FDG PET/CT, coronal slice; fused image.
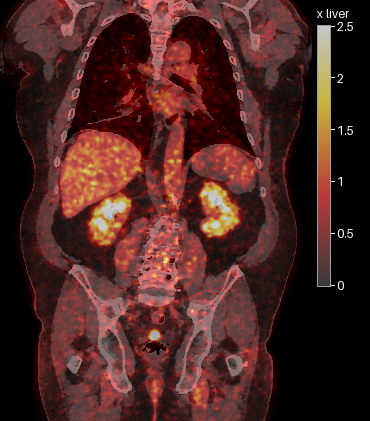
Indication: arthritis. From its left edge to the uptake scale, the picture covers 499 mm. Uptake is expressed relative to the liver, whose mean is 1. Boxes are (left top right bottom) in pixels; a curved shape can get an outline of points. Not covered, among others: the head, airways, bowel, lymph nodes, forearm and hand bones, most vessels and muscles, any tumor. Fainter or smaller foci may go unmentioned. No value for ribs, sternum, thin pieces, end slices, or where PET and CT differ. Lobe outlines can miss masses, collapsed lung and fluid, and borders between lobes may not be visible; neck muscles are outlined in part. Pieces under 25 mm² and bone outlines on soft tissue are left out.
The plane lies in the back part of the trunk.
The right adrenal gland is at (138 170 140 178). The left kidney is at (200 181 237 235), mean uptake 2.0 times the liver's. The right kidney is at (88 195 130 244), mean uptake 2.0 times the liver's. Liver, (60 130 139 216), here 1.1 times the whole liver's mean. The left lower lobe is at (184 99 254 160), mean uptake 0.3 times the liver's. The right lower lobe is at (66 84 151 158), mean uptake 0.3 times the liver's. Left upper lobe, (171 15 239 114), mean uptake 0.3 times the liver's. Right upper lobe, (79 12 148 94), mean uptake 0.3 times the liver's. Spleen (192 144 256 193): mean uptake 0.7 times the liver's. The left atrium is at (165 105 168 108). Aorta (164 122 184 201) and (171 41 190 61): mean uptake 0.9 times the liver's. The pulmonary artery is at (179 64 192 76), mean uptake 0.9 times the liver's. Left gluteus maximus (210 384 243 420): mean uptake 0.3 times the liver's. Right gluteus maximus, (63 382 93 420), mean uptake 0.3 times the liver's. Left gluteus medius, (222 279 253 353), mean uptake 0.3 times the liver's. Right gluteus medius, (53 279 81 355), mean uptake 0.4 times the liver's. Left gluteus minimus (213 304 224 345): mean uptake 0.3 times the liver's. Right gluteus minimus (83 297 97 348): mean uptake 0.3 times the liver's. The left iliopsoas is at (179 226 224 303), mean uptake 0.5 times the liver's. Right iliopsoas outline 138,219 142,219 144,222 142,239 140,240 140,263 133,278 126,285 121,286 120,293 105,299 96,293 88,272 93,271 96,275 105,277 112,282 116,281 116,247 129,233 133,222: mean uptake 0.6 times the liver's. Left hip bone, outline 234,264 242,271 242,275 237,277 215,306 210,322 211,340 209,351 201,361 201,370 195,386 185,393 179,393 175,389 175,385 178,384 182,375 185,349 194,331 194,321 190,311 196,302 204,304 219,293 231,265, mean uptake 0.3 times the liver's. Right hip bone outline 73,264 78,264 85,272 90,288 97,295 108,301 118,300 120,314 114,326 123,351 123,368 130,384 130,388 125,393 114,388 107,376 107,371 105,370 107,369 107,361 103,358 97,345 99,330 97,312 87,292 79,281 69,273 68,270: mean uptake 0.3 times the liver's. Sacrum, (138 294 172 305) and (119 299 127 309), mean uptake 0.5 times the liver's. Left femur, (226 355 246 375), mean uptake 0.1 times the liver's. Right femur: (67 355 80 373). Left scapula, outline 248,0 256,0 248,11 251,31 257,32 259,36 259,43 256,49 253,49 250,43 250,25 246,15 242,10 225,3 230,2 233,5 242,6, mean uptake 0.4 times the liver's. Right scapula outline 65,0 89,2 76,11 70,35 63,35 61,28 63,22 72,18 72,10: mean uptake 0.5 times the liver's. Vertebrae (parts of 10 levels), (149 0 158 1) and (166 0 173 1) and (138 0 156 9) and (166 0 186 15) and (149 14 171 31) and (151 32 167 46) and (151 47 164 59) and (152 61 160 69) and (154 71 158 74) and (154 221 160 226) and (168 222 177 226) and (145 225 179 249) and (140 247 177 271) and (138 269 177 290), mean uptake 0.7 times the liver's. The right ribs are at (141 14 150 20) and (100 15 114 25) and (87 37 95 45) and (82 52 88 60) and (77 70 82 78) and (71 89 79 99) and (68 109 74 120) and (61 131 65 143) and (54 157 58 166) and (53 185 57 194). Left ribs: (185 4 195 10) and (172 17 177 23) and (210 19 219 28) and (223 40 229 48) and (229 56 235 65) and (232 72 239 80) and (237 90 242 100) and (240 111 246 123) and (247 134 253 145) and (255 159 260 169) and (261 186 264 196).
Increased uptake in or close to the left kidney lies at (201 189 229 211), (210 220 218 228) and (221 215 232 224); brightest of these: peak over 2.5 x liver, where the scale ends. Increased uptake in or close to the right kidney lies at (93 217 106 231) and (94 200 125 220); brightest of these: peak over 2.5 x liver, where the scale ends.
There is also increased uptake at (149 331 159 339) (peak over 2.5 x liver, where the scale ends).